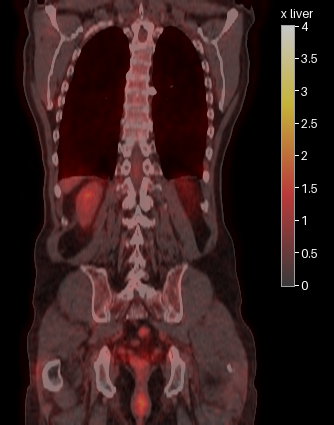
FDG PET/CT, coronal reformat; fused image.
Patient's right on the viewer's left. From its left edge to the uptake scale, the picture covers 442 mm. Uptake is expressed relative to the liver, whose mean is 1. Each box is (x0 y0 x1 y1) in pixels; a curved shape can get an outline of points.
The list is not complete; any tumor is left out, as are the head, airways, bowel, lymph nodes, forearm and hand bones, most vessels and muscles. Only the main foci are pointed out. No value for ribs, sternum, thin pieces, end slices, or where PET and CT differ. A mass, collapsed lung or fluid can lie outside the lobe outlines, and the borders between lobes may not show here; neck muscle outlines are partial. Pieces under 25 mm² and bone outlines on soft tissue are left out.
The plane lies in the back part of the trunk.
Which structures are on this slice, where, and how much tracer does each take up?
Right kidney, (76 181 101 224), mean uptake 1.2 times the liver's. Liver at (62 178 80 193). Left lower lobe, (152 44 207 177), mean uptake 0.3 times the liver's. Right lower lobe (58 72 125 177): mean uptake 0.4 times the liver's. The left upper lobe is at (157 28 200 68), mean uptake 0.3 times the liver's. Right upper lobe, (68 28 129 96), mean uptake 0.3 times the liver's. Left deep back muscles (145 200 178 274) and (145 0 164 24): mean uptake 0.3 times the liver's. Right deep back muscles (102 216 128 280) and (116 3 137 24): mean uptake 0.3 times the liver's. Left gluteus maximus, (192 303 244 371) and (197 394 238 424), mean uptake 0.3 times the liver's. The right gluteus maximus is at (39 309 83 358) and (60 409 80 424), mean uptake 0.3 times the liver's. Left gluteus medius, (183 272 212 324), mean uptake 0.2 times the liver's. The right gluteus medius is at (58 272 90 318), mean uptake 0.3 times the liver's. Left ilium (163 266 186 321): mean uptake 0.6 times the liver's. The left hip bone is at (164 347 184 396), mean uptake 0.3 times the liver's. Right ilium (81 266 110 321): mean uptake 0.6 times the liver's. Right hip bone, (94 347 114 396), mean uptake 0.4 times the liver's. Sacrum (107 281 166 318) and (126 306 146 318): mean uptake 0.5 times the liver's. The left femur is at (228 366 231 371). The right femur is at (42 359 61 393), mean uptake 0.2 times the liver's. Left scapula: outline 230,9 236,9 237,18 234,19 230,27 226,28 225,33 217,41 224,78 224,96 222,108 220,108 219,103 222,93 220,59 214,44 205,43 198,28 201,28 203,37 212,37 213,41 214,37 218,37 225,27 227,12. Right scapula at outline 46,6 53,6 53,8 55,9 55,21 57,27 65,37 69,37 70,34 74,34 75,31 78,30 78,28 82,28 82,30 78,31 77,36 72,37 72,40 64,40 59,47 58,52 56,53 54,65 51,74 49,75 49,99 52,103 51,108 48,108 47,99 48,75 50,74 53,56 55,55 57,47 59,46 61,37 59,31 56,27 53,27 52,22 47,15. The vertebrae (parts of 16 levels) are at (139 3 142 15) and (132 16 152 27) and (132 25 153 46) and (130 47 151 65) and (129 62 149 77) and (125 75 149 93) and (124 91 148 108) and (123 106 149 124) and (122 125 148 140) and (123 141 132 155) and (139 141 148 155) and (122 159 130 174) and (143 159 150 174) and (116 178 134 208) and (139 178 160 208) and (122 197 127 208) and (147 197 152 208) and (128 206 149 227) and (122 219 127 224) and (150 219 154 224) and (130 225 143 243) and (128 244 144 265) and (127 262 148 277), mean uptake 0.7 times the liver's. The right ribs are at outline 101,22 111,22 111,24 106,24 105,27 99,27 98,30 94,30 93,33 89,33 88,36 85,36 89,28 93,28 94,25 100,25 and (124 28 131 36) and (73 50 79 58) and (68 66 72 74) and (62 81 67 93) and (58 97 63 105) and (56 112 61 121) and (54 131 58 140) and (118 144 121 152) and (52 153 57 165) and (115 162 120 174) and (55 184 59 196) and (62 216 67 224). The left ribs are at (154 28 161 40) and (193 41 202 52) and (153 44 154 52) and (203 62 207 71) and (205 78 210 86) and (206 94 212 102) and (208 109 213 118) and (148 122 151 130) and (208 128 213 136) and (150 141 155 152) and (206 147 211 158) and (153 166 161 174) and (203 172 208 180) and (202 200 207 211).